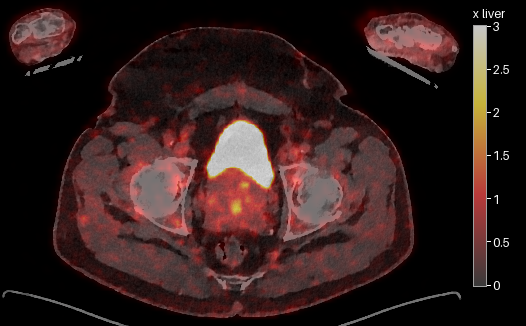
[18F]FDG PET/CT, axial view; fused image.
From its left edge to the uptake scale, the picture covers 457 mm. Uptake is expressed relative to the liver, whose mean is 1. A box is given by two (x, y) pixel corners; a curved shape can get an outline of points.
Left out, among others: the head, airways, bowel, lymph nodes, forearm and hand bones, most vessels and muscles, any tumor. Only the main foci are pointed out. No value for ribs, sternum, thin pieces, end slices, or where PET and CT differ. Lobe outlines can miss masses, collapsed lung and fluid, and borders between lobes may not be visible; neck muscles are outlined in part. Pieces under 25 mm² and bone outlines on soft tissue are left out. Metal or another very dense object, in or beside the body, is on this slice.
Pelvic level.
The urinary bladder is at (210, 117)-(272, 213), peak over 3 x liver, where the scale ends. Left external iliac or femoral artery: (300, 143)-(310, 153). The right external iliac or femoral artery is at (165, 134)-(173, 145). Left external iliac or femoral vein: (286, 147)-(299, 160). The right external iliac or femoral vein is at (174, 143)-(187, 154). The left gluteus maximus is at outline (383, 221) (390, 224) (390, 236) (381, 250) (364, 265) (288, 293) (268, 294) (261, 290) (260, 281) (289, 258) (345, 243), mean uptake 0.3 times the liver's. The right gluteus maximus is at (84, 221)-(208, 296), mean uptake 0.2 times the liver's. The left gluteus medius is at (346, 169)-(388, 234), mean uptake 0.3 times the liver's. Right gluteus medius (77, 166)-(122, 231): mean uptake 0.4 times the liver's. The left gluteus minimus is at outline (358, 161) (364, 163) (362, 197) (347, 222) (340, 225) (338, 218) (351, 202), mean uptake 0.4 times the liver's. The right gluteus minimus is at outline (109, 184) (114, 187) (119, 199) (145, 220) (143, 222) (132, 219) (112, 205) (106, 193). Left iliopsoas (309, 136)-(344, 166): mean uptake 0.2 times the liver's. Right iliopsoas (129, 134)-(165, 157): mean uptake 0.3 times the liver's. The left hip bone around the acetabulum is at (278, 163)-(340, 241), mean uptake 0.5 times the liver's. The right hip bone around the acetabulum is at (136, 157)-(197, 236), mean uptake 0.6 times the liver's. Sacrum: outline (207, 269) (227, 277) (249, 277) (253, 274) (260, 274) (260, 276) (253, 277) (245, 285) (232, 284) (228, 281) (222, 284) (214, 276) (207, 273). Left femur (298, 171)-(343, 216): mean uptake 0.1 times the liver's. Right femur, (129, 163)-(177, 210), mean uptake 0.2 times the liver's.
Increased uptake in or close to the urinary bladder lies at (207, 121)-(273, 187) and (234, 205)-(239, 210); highest among them: peak over 3 x liver, where the scale ends.